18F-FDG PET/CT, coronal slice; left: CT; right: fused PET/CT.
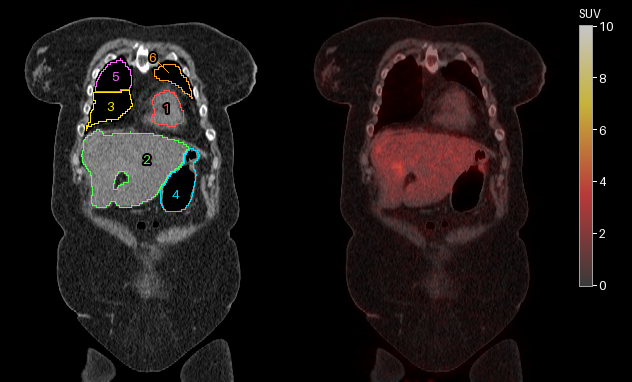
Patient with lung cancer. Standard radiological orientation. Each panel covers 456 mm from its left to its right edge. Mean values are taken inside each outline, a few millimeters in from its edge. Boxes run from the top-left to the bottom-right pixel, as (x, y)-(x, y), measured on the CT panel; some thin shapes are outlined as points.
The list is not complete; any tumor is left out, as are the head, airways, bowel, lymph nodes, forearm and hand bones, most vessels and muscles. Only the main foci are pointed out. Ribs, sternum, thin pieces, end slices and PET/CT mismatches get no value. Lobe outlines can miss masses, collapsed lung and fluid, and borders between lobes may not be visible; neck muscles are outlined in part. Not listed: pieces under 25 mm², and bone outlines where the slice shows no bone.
The plane lies in the front part of the trunk.
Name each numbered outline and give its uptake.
1: right ventricle, mean SUV 1.1
2: liver, mean SUV 2.0 away from the focus
3: middle lobe of the right lung, mean SUV 0.4
4: stomach with its contents, mean SUV 0.5
5: upper lobe of the right lung, mean SUV 0.5
6: upper lobe of the left lung, mean SUV 0.4
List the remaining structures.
Sternum: (135, 47)-(150, 72)
Right ribs: (105, 54)-(114, 61) and (93, 69)-(98, 78) and (88, 86)-(92, 96) and (84, 105)-(90, 113) and (78, 124)-(84, 134)
Left ribs: (182, 67)-(188, 74) and (193, 88)-(197, 98) and (199, 107)-(205, 113) and (205, 129)-(214, 138)
There is a focus of increased uptake in the liver (SUV up to 4.2 here), at (109, 165)-(111, 168).